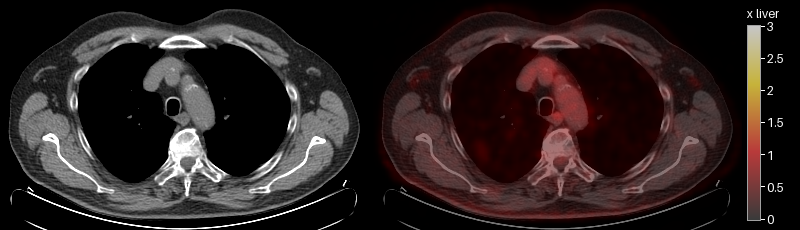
[18F]FDG PET/CT, transverse slice; CT on the left, PET fused with CT on the right.
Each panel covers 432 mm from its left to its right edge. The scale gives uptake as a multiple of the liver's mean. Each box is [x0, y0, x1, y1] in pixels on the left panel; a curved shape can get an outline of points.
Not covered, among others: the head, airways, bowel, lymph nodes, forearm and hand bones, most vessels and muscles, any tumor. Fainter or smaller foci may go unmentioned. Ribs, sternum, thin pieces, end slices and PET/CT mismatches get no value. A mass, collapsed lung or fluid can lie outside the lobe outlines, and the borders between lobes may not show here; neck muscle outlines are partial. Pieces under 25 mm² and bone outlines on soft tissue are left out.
Chest.
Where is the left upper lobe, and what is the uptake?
At [186, 45, 288, 166]; mean uptake 0.2 times the liver's.
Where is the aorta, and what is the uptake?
At [183, 85, 214, 129]; mean uptake 0.7 times the liver's.
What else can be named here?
Right ribs: [75, 66, 87, 80] and [71, 95, 77, 110] and [79, 132, 91, 157] and [162, 153, 171, 170]
Left deep back muscles: [192, 177, 216, 195]; mean uptake 0.2 times the liver's
Right deep back muscles: [154, 178, 182, 198]; mean uptake 0.2 times the liver's
Sternum: [161, 35, 203, 48]
Left ribs: [237, 41, 261, 58] and [286, 85, 296, 100] and [288, 116, 296, 132] and outline 276,155 280,156 273,167 262,175 251,179 255,175 256,170 and [203, 157, 224, 179]
Left lower lobe: [210, 158, 255, 175]
Right upper lobe: [78, 44, 173, 181]; mean uptake 0.2 times the liver's
Left scapula: outline 315,136 322,138 324,141 314,144 309,149 303,164 275,180 270,185 269,191 250,190 267,185 300,164 312,138
Vertebrae (parts of two levels): [171, 129, 202, 156] and outline 176,156 180,157 179,165 183,172 159,184 155,177 170,167 174,163 and outline 196,159 198,159 204,167 214,173 219,180 212,180 198,169 192,172 191,170 and [184, 174, 191, 195]; mean uptake 0.5 times the liver's
Right scapula: outline 49,133 55,135 58,139 59,152 70,165 91,177 100,186 113,191 97,190 96,184 90,178 75,171 65,163 60,158 56,145 43,138